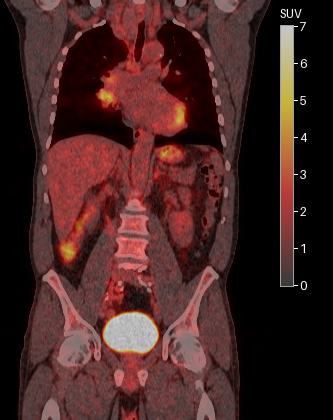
18F-FDG PET/CT, coronal slice; PET fused with CT.
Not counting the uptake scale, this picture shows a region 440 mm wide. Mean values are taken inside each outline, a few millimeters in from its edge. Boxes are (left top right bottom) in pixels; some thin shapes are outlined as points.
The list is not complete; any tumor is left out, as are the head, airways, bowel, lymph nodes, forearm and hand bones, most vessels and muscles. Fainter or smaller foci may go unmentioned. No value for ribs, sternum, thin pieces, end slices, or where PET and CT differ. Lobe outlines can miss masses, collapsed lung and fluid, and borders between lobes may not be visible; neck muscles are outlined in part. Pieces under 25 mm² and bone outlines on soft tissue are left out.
The plane lies in the middle of the trunk.
[{"structure": "left adrenal gland", "location": "(154 165 162 175)"}, {"structure": "right adrenal gland", "location": "(116 167 119 177) and (109 172 112 177)"}, {"structure": "urinary bladder", "location": "(102 319 157 351)", "uptake": "peak above SUV 7, the top of the scale"}, {"structure": "left kidney", "location": "(168 186 193 246)", "uptake": "SUVmean 1.7"}, {"structure": "right kidney", "location": "(83 193 98 230)"}, {"structure": "liver", "location": "(46 135 123 241)", "uptake": "SUVmean 1.8"}, {"structure": "left lower lobe", "location": "(155 116 221 151)", "uptake": "SUVmean 0.2"}, {"structure": "right lower lobe", "location": "(50 97 132 147)", "uptake": "SUVmean 0.4"}, {"structure": "right middle lobe", "location": "(57 90 99 106)"}, {"structure": "left upper lobe", "location": "(157 22 217 125)", "uptake": "SUVmean 0.7"}, {"structure": "right upper lobe", "location": "(59 24 126 95)", "uptake": "SUVmean 0.6"}, {"structure": "pancreas", "location": "(170 167 195 183)", "uptake": "SUVmean 1.2"}, {"structure": "spleen", "location": "(210 152 222 173) and (199 144 207 151)"}, {"structure": "stomach", "location": "(157 144 181 162)", "uptake": "SUVmean 3.4"}, {"structure": "left thyroid lobe", "location": "(145 7 150 21)"}, {"structure": "right thyroid lobe", "location": "(126 9 136 33)"}, {"structure": "myocardium", "location": "(154 97 186 134)", "uptake": "SUVmean 3.0"}, {"structure": "left atrium", "location": "(123 88 162 125)", "uptake": "SUVmean 1.6"}, {"structure": "left ventricle", "location": "(156 101 174 126)", "uptake": "SUVmean 1.8"}, {"structure": "aorta", "location": "(131 135 153 186) and (144 43 163 57)", "uptake": "SUVmean 1.6"}, {"structure": "left iliac artery", "location": "(138 274 151 284)", "uptake": "SUVmean 1.6"}, {"structure": "right iliac artery", "location": "(115 281 122 290) and (104 292 109 301)"}, {"structure": "left iliac vein", "location": "(123 270 139 286) and (154 302 161 320)", "uptake": "SUVmean 1.3"}, {"structure": "right common iliac vein", "location": "(111 266 122 280)", "uptake": "SUVmean 1.6"}, {"structure": "right iliac vein", "location": "(98 302 106 318)"}, {"structure": "inferior vena cava", "location": "(114 161 119 166) and (125 124 132 126)"}, {"structure": "portal and splenic vein", "location": "(170 167 178 170)"}, {"structure": "pulmonary artery", "location": "(107 66 159 89)", "uptake": "SUVmean 1.6"}, {"structure": "left gluteus medius", "location": "(209 281 226 348)", "uptake": "SUVmean 0.7"}, {"structure": "right gluteus medius", "location": "(30 292 49 348)", "uptake": "SUVmean 0.8"}, {"structure": "left gluteus minimus", "location": "(199 294 214 351)", "uptake": "SUVmean 0.7"}, {"structure": "right gluteus minimus", "location": "(49 289 61 336)", "uptake": "SUVmean 0.7"}, {"structure": "left iliopsoas", "location": "(149 217 201 321) and (192 381 197 389)", "uptake": "SUVmean 0.8"}, {"structure": "right iliopsoas", "location": "(60 221 114 321) and (60 373 69 387)", "uptake": "SUVmean 0.8"}, {"structure": "left ilium and acetabulum", "location": "outline 206,266 211,266 217,276 204,289 198,302 198,312 195,317 195,327 198,335 195,338 180,338 176,342 170,342 167,345 167,357 163,359 163,336 168,326 184,312 185,307 199,286 199,281", "uptake": "SUVmean 1.2"}, {"structure": "left pubic bone", "location": "(137 369 147 385)", "uptake": "SUVmean 1.5"}, {"structure": "right ilium and acetabulum", "location": "outline 48,270 55,272 77,314 94,328 100,343 99,359 95,359 93,355 95,349 90,344 76,338 66,338 64,335 65,317 62,310 62,302 57,292 43,278 48,273", "uptake": "SUVmean 1.2"}, {"structure": "right pubic bone", "location": "(114 369 122 385)", "uptake": "SUVmean 1.9"}, {"structure": "left clavicle", "location": "(176 0 184 6)"}, {"structure": "right clavicle", "location": "(90 0 100 6)"}, {"structure": "left femur", "location": "outline 176,337 196,337 200,343 205,363 198,376 201,381 201,387 212,405 214,419 196,419 201,398 201,390 195,385 198,375 192,370 188,370 185,366 174,363 171,351", "uptake": "SUVmean 0.7"}, {"structure": "right femur", "location": "(57 337 90 366) and (41 397 59 419)", "uptake": "SUVmean 0.7"}, {"structure": "left humerus", "location": "(215 0 237 12)", "uptake": "SUVmean 0.5"}, {"structure": "right humerus", "location": "(37 0 59 10)", "uptake": "SUVmean 0.6"}, {"structure": "vertebrae (parts of five levels)", "location": "(134 0 143 3) and (125 199 144 209) and (118 214 147 233) and (115 238 147 258) and (119 262 144 271)", "uptake": "SUVmean 2.2"}, {"structure": "right ribs", "location": "(93 21 104 27) and (74 32 80 38) and (62 47 67 53) and (58 62 61 70) and (54 79 58 87) and (52 96 56 104) and (50 112 54 125) and (46 135 50 147) and (43 165 45 173) and (44 193 47 201)"}, {"structure": "left ribs", "location": "(172 21 183 25) and (193 32 198 38) and (204 49 209 55) and (208 62 212 70) and (212 79 215 87) and (215 96 219 104) and (217 114 223 125) and (220 135 225 145) and (226 161 228 170) and (224 187 226 196) and (221 217 224 222)"}]
On PET there is increased uptake at (103 311 157 353), in or next to the urinary bladder (peak above SUV 7, the top of the scale). Increased uptake in or close to the right kidney lies at (77 223 79 228); peak SUV 4.4 in this picture.
There is a focus of increased uptake in the chest, right of the midline, next to the right upper lobe (peak SUV 4.9 in this picture), at (98 88 115 106). Focal uptake in the chest, near the midline, next to the pulmonary artery, at (126 60 137 70): peak SUV 3.2 in this picture. There is a focus of increased uptake in the chest, right of the midline, next to the pulmonary artery and the right upper lobe (peak SUV 3.2 in this picture), at (105 75 111 81).
There is also increased uptake at (64 247 73 258) (peak SUV 4.6 in this picture), outside the named organs.